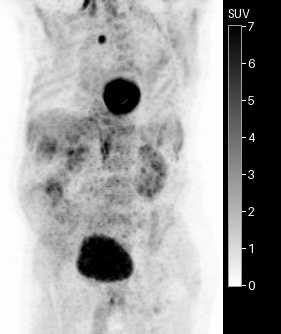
FDG PET maximum intensity projection (MIP), left anterior oblique view, rotated 25°, shoulders to thighs, in inverted gray scale.
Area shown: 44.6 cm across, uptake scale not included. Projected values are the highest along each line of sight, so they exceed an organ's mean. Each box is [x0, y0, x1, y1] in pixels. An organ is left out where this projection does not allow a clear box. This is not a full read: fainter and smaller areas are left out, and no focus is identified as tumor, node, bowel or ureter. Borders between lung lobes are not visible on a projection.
Visible uptake, head to foot:
Heart: [68, 71, 144, 124]; peak over SUV 7, where the scale ends
Liver: [26, 107, 111, 169]; projected value about SUV 2.8
Left kidney: [121, 147, 170, 207]; peak SUV 5.4 in this picture
Urinary bladder: [74, 233, 135, 286]; peak over SUV 7, where the scale ends
Focal uptake in the right lung field, in or next to the right upper lobe, at [97, 34, 107, 45]: peak over SUV 7, where the scale ends. A focus of increased uptake lies in the lower neck, right of the midline, at [77, 0, 90, 11]; peak over SUV 7, where the scale ends. An area of increased uptake lies over the aorta, covering [99, 126, 115, 160]; peak over SUV 7, where the scale ends. There is a focus of increased uptake over the liver (peak SUV 6.5 in this picture), at [65, 148, 85, 171]. Focal uptake over the right thyroid lobe, at [87, 0, 97, 18]: peak SUV 5.7 in this picture. A focus of increased uptake lies over the gallbladder, at [44, 141, 56, 153]; peak SUV 5.7 in this picture.
Further increased uptake at [47, 180, 63, 196] (peak SUV 5.8 in this picture) lies outside the named organs, though on this projection it may overlap them.